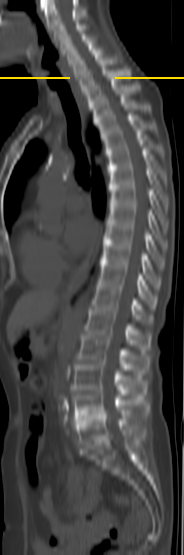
The yellow line on this side view shows where the following axial slice lies.
Level: C7.
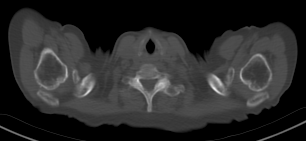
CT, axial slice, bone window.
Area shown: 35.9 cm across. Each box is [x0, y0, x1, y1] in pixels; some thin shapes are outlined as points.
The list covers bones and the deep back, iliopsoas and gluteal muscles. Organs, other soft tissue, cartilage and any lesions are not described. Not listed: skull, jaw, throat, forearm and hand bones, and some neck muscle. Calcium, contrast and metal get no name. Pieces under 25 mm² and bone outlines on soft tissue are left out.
[{"structure": "part of C6", "location": "[143, 64, 150, 67]"}, {"structure": "C7 vertebra", "location": "outline 152,68 168,74 169,77 160,84 161,88 151,98 151,109 148,111 145,96 122,79 133,78 139,70 147,71"}, {"structure": "part of T1", "location": "[161, 82, 178, 96]"}, {"structure": "left clavicle", "location": "[208, 74, 229, 95]"}, {"structure": "right clavicle", "location": "[74, 75, 94, 97]"}, {"structure": "left humerus", "location": "[239, 53, 271, 92]"}, {"structure": "right humerus", "location": "[34, 48, 67, 90]"}, {"structure": "left scapula", "location": "[248, 91, 267, 106] and [224, 69, 234, 89]"}, {"structure": "right scapula", "location": "[38, 89, 57, 105] and [73, 70, 80, 85]"}, {"structure": "left deep back muscles", "location": "[155, 94, 174, 112]"}, {"structure": "right deep back muscles", "location": "[122, 91, 143, 110]"}]